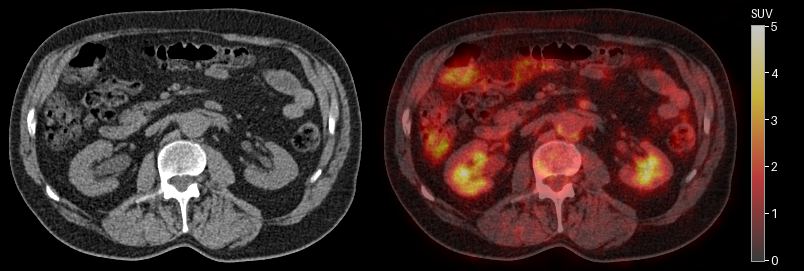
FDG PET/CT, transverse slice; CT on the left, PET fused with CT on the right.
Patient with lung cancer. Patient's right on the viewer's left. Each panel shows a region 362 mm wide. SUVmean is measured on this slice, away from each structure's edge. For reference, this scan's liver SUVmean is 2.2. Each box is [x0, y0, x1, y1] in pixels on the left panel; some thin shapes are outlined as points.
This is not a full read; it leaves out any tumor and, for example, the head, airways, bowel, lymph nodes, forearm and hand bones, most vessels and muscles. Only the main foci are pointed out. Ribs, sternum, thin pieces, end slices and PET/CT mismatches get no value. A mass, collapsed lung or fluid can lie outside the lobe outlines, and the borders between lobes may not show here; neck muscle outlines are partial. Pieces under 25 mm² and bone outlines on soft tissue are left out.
Abdomen.
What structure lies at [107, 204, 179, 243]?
Right paraspinal muscles, mean SUV 0.8.
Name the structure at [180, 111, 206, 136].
Aorta, mean SUV 1.6, below the liver.
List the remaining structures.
Vertebra: [158, 141, 205, 232]; mean SUV 1.8
Left paraspinal muscles: [192, 198, 256, 246]; mean SUV 0.7
Left psoas muscle: [209, 150, 232, 184]; mean SUV 0.8
Pancreas: [121, 102, 160, 126]; mean SUV 1.4, below the liver
Left kidney: [244, 142, 297, 189]; mean SUV 2.5, similar to the liver
Right kidney: [69, 139, 117, 195]; mean SUV 2.4, similar to the liver
IVC: [146, 122, 160, 135]
Right ribs: [28, 119, 35, 132] and [47, 185, 55, 198]
Right psoas muscle: [138, 154, 154, 189]; mean SUV 0.7
Left rib: [313, 170, 320, 179]
On PET there is increased uptake at [269, 161, 278, 179], in or next to the left kidney (SUV up to 4.5 here). On PET there is increased uptake at [85, 169, 93, 177], in or next to the right kidney (SUV up to 4.7 here).